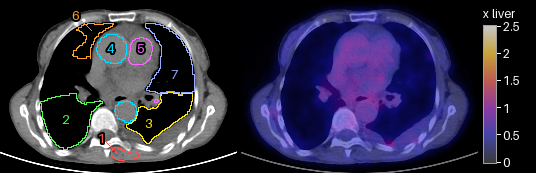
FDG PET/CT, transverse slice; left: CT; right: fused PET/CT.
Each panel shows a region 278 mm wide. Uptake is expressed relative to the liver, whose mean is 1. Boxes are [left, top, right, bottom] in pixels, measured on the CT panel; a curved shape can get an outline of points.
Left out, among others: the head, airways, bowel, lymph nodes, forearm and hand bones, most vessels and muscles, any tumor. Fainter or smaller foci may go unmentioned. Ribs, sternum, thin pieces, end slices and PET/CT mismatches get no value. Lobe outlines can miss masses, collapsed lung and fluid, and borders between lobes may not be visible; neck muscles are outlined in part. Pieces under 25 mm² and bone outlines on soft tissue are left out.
Thoracic level.
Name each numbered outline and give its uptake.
1: left deep back muscles
2: right lower lobe, mean uptake 0.3 times the liver's
3: left lower lobe, mean uptake 0.3 times the liver's
4: aorta, mean uptake 0.8 times the liver's
5: pulmonary artery, mean uptake 0.8 times the liver's
6: right upper lobe
7: left upper lobe, mean uptake 0.4 times the liver's
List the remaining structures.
Right middle lobe: [40, 28, 90, 100]; mean uptake 0.3 times the liver's
Left atrium: [119, 78, 128, 86]
Right deep back muscles: [81, 148, 103, 161]
Left scapula: [183, 106, 214, 145]
Right scapula: [20, 105, 45, 146]
Sternum: [108, 12, 135, 21]
Vertebrae (parts of two levels): [92, 109, 117, 131] and [91, 137, 130, 150] and [105, 149, 108, 155]
Right ribs: [55, 23, 77, 46] and [39, 79, 42, 90] and [36, 101, 39, 111] and [37, 117, 42, 129] and [44, 133, 51, 145] and [57, 151, 74, 155]
Left ribs: [169, 24, 191, 54] and [194, 85, 197, 106] and [188, 114, 195, 128] and [178, 130, 184, 141] and [161, 141, 175, 153] and [136, 144, 154, 151]